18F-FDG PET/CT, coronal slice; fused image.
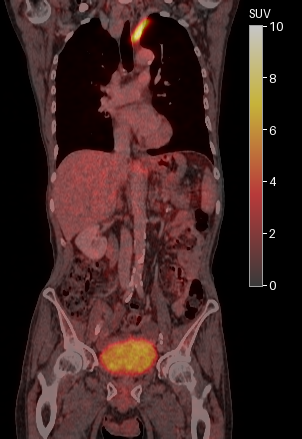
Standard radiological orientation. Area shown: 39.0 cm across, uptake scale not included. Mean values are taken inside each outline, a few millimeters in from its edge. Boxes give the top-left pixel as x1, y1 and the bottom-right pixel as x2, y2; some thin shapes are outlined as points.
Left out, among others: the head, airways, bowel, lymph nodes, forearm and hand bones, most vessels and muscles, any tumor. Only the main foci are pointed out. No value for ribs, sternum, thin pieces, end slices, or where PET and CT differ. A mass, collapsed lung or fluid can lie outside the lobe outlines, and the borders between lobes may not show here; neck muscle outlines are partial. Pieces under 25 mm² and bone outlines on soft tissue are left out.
The plane lies in the middle of the trunk.
| Structure | Location | Uptake |
|---|---|---|
| left adrenal | x1=149 y1=191 x2=159 y2=211 | - |
| right adrenal | x1=115 y1=191 x2=122 y2=209 | - |
| bladder | x1=99 y1=345 x2=156 y2=374 | SUV up to 6.5 here |
| right kidney | x1=75 y1=223 x2=106 y2=260 | mean SUV 1.6 |
| liver | x1=54 y1=148 x2=117 y2=241 and x1=122 y1=165 x2=128 y2=181 | mean SUV 2.0 |
| lower lobe of the left lung | x1=147 y1=120 x2=212 y2=160 | mean SUV 0.4 |
| lower lobe of the right lung | x1=56 y1=120 x2=112 y2=164 | mean SUV 0.4 |
| middle lobe of the right lung | x1=56 y1=105 x2=108 y2=128 | mean SUV 0.4 |
| upper lobe of the left lung | x1=140 y1=15 x2=203 y2=121 | mean SUV 0.4 |
| upper lobe of the right lung | x1=56 y1=19 x2=117 y2=113 | mean SUV 0.4 |
| pancreas | x1=162 y1=184 x2=189 y2=207 | mean SUV 1.3 |
| spleen | x1=201 y1=167 x2=215 y2=213 | mean SUV 1.6 |
| stomach with its contents | x1=147 y1=152 x2=186 y2=185 | mean SUV 1.6 |
| heart muscle | outline 159,118 164,118 169,122 172,128 172,138 163,145 153,147 145,143 145,137 149,141 160,141 164,138 165,131 159,123 | mean SUV 1.5 |
| left atrium | x1=117 y1=105 x2=158 y2=136 | mean SUV 1.7 |
| right atrium | x1=112 y1=124 x2=128 y2=140 | mean SUV 1.5 |
| left ventricle | x1=146 y1=122 x2=164 y2=140 | mean SUV 1.7 |
| aorta | x1=131 y1=159 x2=146 y2=280 and x1=135 y1=51 x2=153 y2=65 | mean SUV 1.6 |
| left common iliac artery | x1=135 y1=280 x2=144 y2=297 | - |
| left iliac artery | x1=159 y1=334 x2=162 y2=342 | - |
| right common iliac artery | x1=123 y1=280 x2=135 y2=301 | - |
| right iliac artery | x1=95 y1=321 x2=102 y2=333 | - |
| left external iliac vein | x1=157 y1=341 x2=162 y2=352 | - |
| right iliac vein | x1=92 y1=334 x2=97 y2=340 | - |
| IVC | x1=117 y1=227 x2=131 y2=282 and x1=113 y1=137 x2=130 y2=183 | mean SUV 1.6 |
| portal or splenic vein | x1=162 y1=195 x2=168 y2=200 | - |
| pulmonary artery | x1=104 y1=73 x2=149 y2=106 | mean SUV 1.8 |
| left gluteus medius | x1=204 y1=319 x2=219 y2=367 | mean SUV 0.8 |
| right gluteus medius | x1=32 y1=313 x2=48 y2=359 | mean SUV 0.8 |
| left gluteus minimus | x1=194 y1=323 x2=208 y2=370 | mean SUV 0.7 |
| right gluteus minimus | x1=46 y1=304 x2=59 y2=350 | mean SUV 0.7 |
| left iliopsoas muscle | outline 156,291 158,291 164,302 170,325 173,328 191,321 201,311 197,320 189,326 189,329 170,350 165,350 163,336 159,329 and x1=182 y1=394 x2=191 y2=406 | mean SUV 1.0 |
| right iliopsoas muscle | outline 96,300 100,302 100,314 90,330 87,342 82,342 77,339 77,334 70,324 65,310 82,323 86,323 and x1=58 y1=381 x2=67 y2=395 | mean SUV 1.2 |
| left iliac bone and acetabulum | outline 209,298 215,300 217,309 203,317 189,347 189,359 187,361 176,361 170,366 169,372 168,369 165,376 159,378 157,376 157,360 160,356 178,346 190,326 201,316 | mean SUV 1.1 |
| left pubis | x1=131 y1=385 x2=141 y2=402 | mean SUV 1.1 |
| right iliac bone and acetabulum | outline 47,287 52,289 55,299 67,317 76,339 92,349 97,358 97,367 95,369 82,369 84,364 79,356 65,350 63,332 56,306 43,295 43,291 | mean SUV 1.1 |
| right pubis | x1=107 y1=383 x2=116 y2=399 | mean SUV 1.0 |
| left clavicle | x1=165 y1=0 x2=171 y2=3 | - |
| right clavicle | x1=79 y1=4 x2=86 y2=10 | - |
| left femur | x1=168 y1=362 x2=209 y2=438 | mean SUV 0.6 |
| right femur | outline 63,351 78,353 81,367 78,372 65,374 58,381 53,425 46,438 43,438 37,429 36,423 37,403 42,393 38,373 41,373 45,384 48,385 52,380 54,364 | mean SUV 0.6 |
| left humerus | x1=198 y1=0 x2=219 y2=7 | mean SUV 0.4 |
| right humerus | x1=26 y1=0 x2=50 y2=23 | mean SUV 0.4 |
| vertebra | x1=119 y1=0 x2=130 y2=3 | - |
| right ribs | x1=81 y1=19 x2=89 y2=23 and x1=65 y1=32 x2=72 y2=40 and x1=53 y1=54 x2=57 y2=63 and x1=51 y1=71 x2=55 y2=80 and x1=51 y1=86 x2=55 y2=93 and x1=51 y1=101 x2=55 y2=112 and x1=51 y1=122 x2=55 y2=132 and x1=54 y1=144 x2=57 y2=157 and x1=51 y1=173 x2=55 y2=181 and x1=49 y1=199 x2=52 y2=211 and x1=61 y1=238 x2=64 y2=245 | - |
| left ribs | x1=160 y1=13 x2=168 y2=16 and x1=178 y1=21 x2=187 y2=27 and x1=194 y1=47 x2=199 y2=55 and x1=202 y1=69 x2=205 y2=76 and x1=204 y1=84 x2=207 y2=93 and x1=204 y1=99 x2=207 y2=108 and x1=204 y1=116 x2=210 y2=130 and x1=209 y1=143 x2=214 y2=153 and x1=214 y1=167 x2=217 y2=177 and x1=216 y1=201 x2=219 y2=213 | - |
There is a focus of increased uptake in the left lung field, in or next to the upper lobe of the left lung (SUV up to 8.7 here), at x1=129 y1=17 x2=150 y2=46.